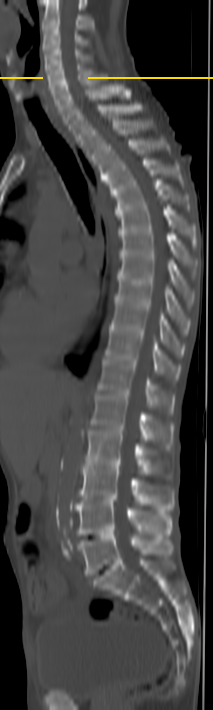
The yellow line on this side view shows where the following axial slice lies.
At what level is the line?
The line crosses the C5 vertebral body.
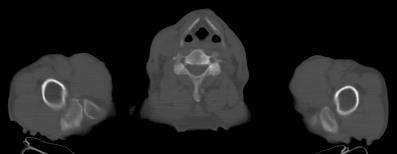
Transverse CT slice, bone window.
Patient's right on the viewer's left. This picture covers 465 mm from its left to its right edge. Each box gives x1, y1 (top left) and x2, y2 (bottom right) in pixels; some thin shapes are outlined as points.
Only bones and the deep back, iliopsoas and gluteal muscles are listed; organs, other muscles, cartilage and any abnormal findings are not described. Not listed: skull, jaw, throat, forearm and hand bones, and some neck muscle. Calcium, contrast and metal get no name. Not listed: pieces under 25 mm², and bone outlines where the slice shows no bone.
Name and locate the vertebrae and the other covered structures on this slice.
The C5 vertebra is at x1=173 y1=49 x2=220 y2=64 and x1=174 y1=66 x2=194 y2=80 and x1=200 y1=68 x2=219 y2=82. The part of C6 is at x1=193 y1=63 x2=218 y2=100 and x1=175 y1=63 x2=186 y2=70. The right clavicle is at x1=83 y1=100 x2=98 y2=116. Left humerus at x1=334 y1=85 x2=358 y2=115. Right humerus at x1=41 y1=78 x2=67 y2=110. The left scapula is at x1=321 y1=108 x2=336 y2=132. Right scapula: x1=61 y1=98 x2=83 y2=129.